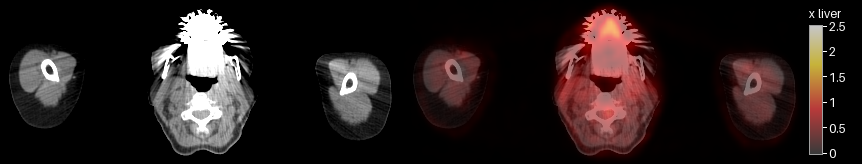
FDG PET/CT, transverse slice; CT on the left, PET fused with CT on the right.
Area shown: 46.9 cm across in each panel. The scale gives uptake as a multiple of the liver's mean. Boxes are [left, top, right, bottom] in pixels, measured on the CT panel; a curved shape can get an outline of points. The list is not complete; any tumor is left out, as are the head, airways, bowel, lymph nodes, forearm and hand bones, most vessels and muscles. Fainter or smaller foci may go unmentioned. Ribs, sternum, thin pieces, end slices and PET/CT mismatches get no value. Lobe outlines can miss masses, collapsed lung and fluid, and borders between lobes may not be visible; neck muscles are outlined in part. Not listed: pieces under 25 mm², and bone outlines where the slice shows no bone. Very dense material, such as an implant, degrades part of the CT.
Level of the upper cervical spine.
The left humerus is at [340, 72, 357, 94], mean uptake 0.2 times the liver's. Right humerus [41, 58, 58, 80]: mean uptake 0.3 times the liver's. The cervical vertebrae (parts of two levels) are at [192, 92, 207, 106] and outline 208,99 214,102 211,106 217,107 221,114 217,118 211,118 204,125 207,131 197,132 198,123 191,118 183,119 181,114 189,108 187,104 190,101 201,107.
A focus of increased uptake lies at the level of the upper neck, over 4 cm in front of the spine, near the midline, at [204, 23, 209, 29]; peak uptake 1.4 times the liver's mean.